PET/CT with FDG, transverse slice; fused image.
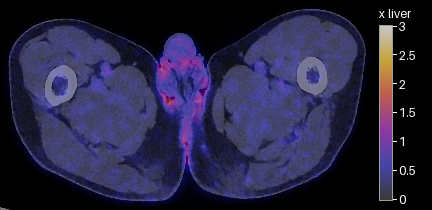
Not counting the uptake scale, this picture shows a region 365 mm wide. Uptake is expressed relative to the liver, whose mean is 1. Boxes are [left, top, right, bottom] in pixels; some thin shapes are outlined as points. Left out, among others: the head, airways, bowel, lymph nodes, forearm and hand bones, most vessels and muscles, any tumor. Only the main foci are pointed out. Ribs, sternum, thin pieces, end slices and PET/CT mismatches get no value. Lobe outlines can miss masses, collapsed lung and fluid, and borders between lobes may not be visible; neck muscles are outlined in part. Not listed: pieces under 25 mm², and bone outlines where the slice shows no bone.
Upper thighs.
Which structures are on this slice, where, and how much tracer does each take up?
Outlined structures:
- Left gluteus maximus: outline 318,107 328,108 331,116 328,135 320,152 289,175 269,183 253,181 250,178 252,171 288,147; mean uptake 0.3 times the liver's
- Right gluteus maximus: outline 47,117 60,122 93,156 140,174 145,179 145,186 140,189 110,186 59,163 42,138 41,125; mean uptake 0.3 times the liver's
- Left femur: [297, 55, 328, 94]; mean uptake 0.3 times the liver's
- Right femur: [44, 64, 77, 104]; mean uptake 0.3 times the liver's